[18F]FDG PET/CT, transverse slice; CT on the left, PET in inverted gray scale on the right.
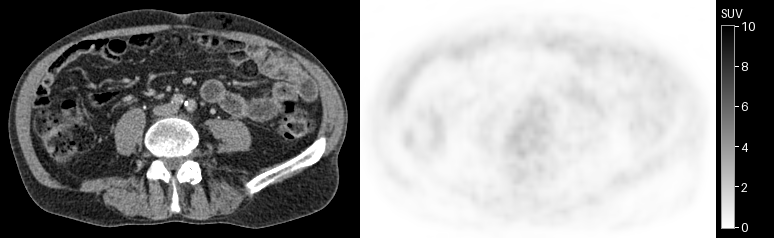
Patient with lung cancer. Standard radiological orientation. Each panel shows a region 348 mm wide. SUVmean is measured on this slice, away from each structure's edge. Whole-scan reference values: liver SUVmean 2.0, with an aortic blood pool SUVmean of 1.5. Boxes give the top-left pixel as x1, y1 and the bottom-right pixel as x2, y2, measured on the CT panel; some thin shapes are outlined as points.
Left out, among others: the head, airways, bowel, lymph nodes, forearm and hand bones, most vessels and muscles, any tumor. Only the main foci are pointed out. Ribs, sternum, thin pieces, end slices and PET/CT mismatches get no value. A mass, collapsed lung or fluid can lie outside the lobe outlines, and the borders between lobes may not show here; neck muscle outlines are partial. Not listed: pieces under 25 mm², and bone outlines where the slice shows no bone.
Lower abdomen, at the iliac crests.
| Structure | Location | Uptake |
|---|---|---|
| left common iliac artery | x1=184 y1=99 x2=195 y2=112 | - |
| right common iliac artery | x1=170 y1=94 x2=183 y2=106 | - |
| left deep back muscles | x1=183 y1=184 x2=240 y2=217 | SUVmean 0.7 |
| right deep back muscles | x1=106 y1=179 x2=169 y2=217 | SUVmean 0.8 |
| left psoas | x1=209 y1=121 x2=249 y2=152 | SUVmean 0.7 |
| right psoas | x1=116 y1=110 x2=143 y2=153 | SUVmean 0.9 |
| left ilium | outline 321,136 325,137 325,149 319,160 277,176 251,195 247,192 246,184 253,177 291,161 | SUVmean 0.8 |
| vertebrae (parts of two levels) | x1=144 y1=119 x2=199 y2=156 and x1=147 y1=161 x2=162 y2=178 and x1=184 y1=161 x2=200 y2=183 and x1=178 y1=165 x2=194 y2=183 and x1=153 y1=167 x2=168 y2=181 and x1=172 y1=191 x2=179 y2=210 | SUVmean 1.8 |